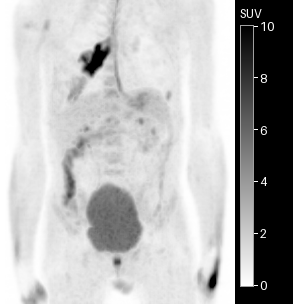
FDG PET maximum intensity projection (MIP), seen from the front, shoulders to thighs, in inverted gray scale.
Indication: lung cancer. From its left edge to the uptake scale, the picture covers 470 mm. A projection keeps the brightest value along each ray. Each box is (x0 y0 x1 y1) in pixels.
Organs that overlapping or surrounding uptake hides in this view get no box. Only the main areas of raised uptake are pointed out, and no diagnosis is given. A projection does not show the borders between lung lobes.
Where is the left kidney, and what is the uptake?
At (128 116 162 154); SUV up to 4.7 here.
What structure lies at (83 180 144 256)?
Bladder, SUV up to 6.5 here.
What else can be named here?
Right kidney: (65 119 98 163); SUV up to 5.1 here
Liver: (52 87 147 159); around SUV 2.0 as projected
An area of increased uptake lies in or next to an elbow, forearm or hand, covering (206 258 219 292); peak above the display maximum of SUV 10. An area of increased uptake lies in the chest, covering (77 0 123 91); peak above the display maximum of SUV 10. There is a focus of increased uptake over the liver (SUV up to 6.0 here), at (77 138 87 149). Focal uptake in or next to an elbow, forearm or hand, at (36 288 43 295): SUV up to 4.5 here. There is a focus of increased uptake in the chest, right of the midline (SUV up to 3.7 here), at (75 90 82 99). Focal uptake in the right arm or shoulder, at (43 20 49 30): SUV up to 3.3 here.
Further areas of uptake project over the abdomen or pelvis at (64 164 75 205), (112 257 121 267) and (66 155 72 166); brightest of these: SUV up to 7.4 here.